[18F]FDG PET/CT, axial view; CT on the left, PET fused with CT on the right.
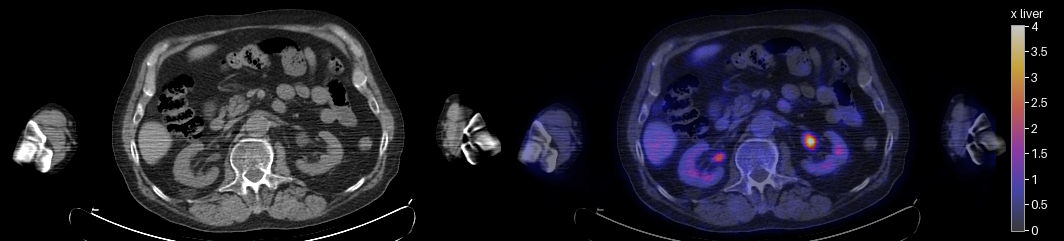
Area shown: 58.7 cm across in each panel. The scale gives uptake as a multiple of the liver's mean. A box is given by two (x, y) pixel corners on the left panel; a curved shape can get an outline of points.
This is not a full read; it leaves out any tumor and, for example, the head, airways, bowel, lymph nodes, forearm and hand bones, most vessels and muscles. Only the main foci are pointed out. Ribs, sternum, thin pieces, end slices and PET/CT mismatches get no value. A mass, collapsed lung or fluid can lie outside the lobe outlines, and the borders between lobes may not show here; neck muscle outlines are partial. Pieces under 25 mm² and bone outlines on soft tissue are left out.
Abdominal level.
The left kidney is at (296, 131)-(343, 174), mean uptake 1.1 times the liver's. The right kidney is at (173, 143)-(218, 187), mean uptake 1.0 times the liver's. Liver (139, 121)-(171, 164) and (189, 44)-(215, 57): here 1.0 times the whole liver's mean. Pancreas (221, 94)-(248, 116): mean uptake 0.5 times the liver's. The aorta is at (245, 113)-(268, 134), mean uptake 0.6 times the liver's. Inferior vena cava at (226, 120)-(235, 128). The left deep back muscles are at (264, 184)-(321, 218), mean uptake 0.3 times the liver's. The right deep back muscles are at (193, 195)-(252, 223), mean uptake 0.4 times the liver's. The left psoas is at (276, 146)-(286, 172). The right psoas is at (225, 166)-(231, 179). The left humerus is at (464, 114)-(477, 134) and (462, 144)-(473, 163). Right humerus (26, 121)-(51, 170): mean uptake 0.2 times the liver's. Vertebra (220, 139)-(289, 194): mean uptake 0.7 times the liver's. The right ribs are at (134, 111)-(142, 122) and (131, 142)-(138, 162) and (153, 186)-(168, 200). The left ribs are at (370, 101)-(379, 113) and (380, 134)-(387, 153) and (346, 179)-(363, 192).
On PET there is increased uptake at (300, 135)-(310, 148), in or next to the left kidney (peak above 4 times the liver's mean, the top of the scale). On PET there is increased uptake at (211, 155)-(216, 160), in or next to the right kidney (peak uptake 2.4 times the liver's mean).